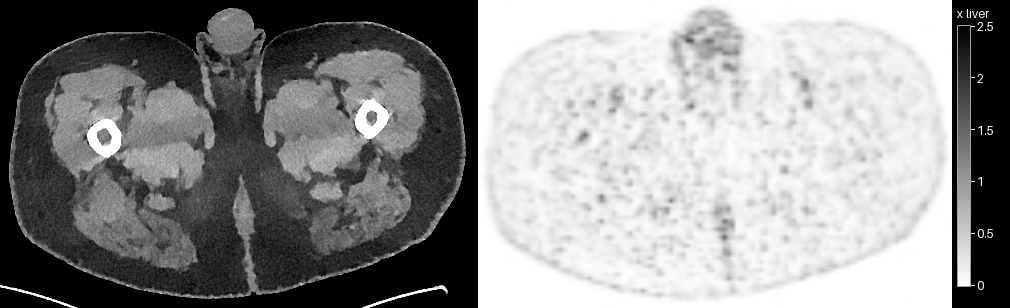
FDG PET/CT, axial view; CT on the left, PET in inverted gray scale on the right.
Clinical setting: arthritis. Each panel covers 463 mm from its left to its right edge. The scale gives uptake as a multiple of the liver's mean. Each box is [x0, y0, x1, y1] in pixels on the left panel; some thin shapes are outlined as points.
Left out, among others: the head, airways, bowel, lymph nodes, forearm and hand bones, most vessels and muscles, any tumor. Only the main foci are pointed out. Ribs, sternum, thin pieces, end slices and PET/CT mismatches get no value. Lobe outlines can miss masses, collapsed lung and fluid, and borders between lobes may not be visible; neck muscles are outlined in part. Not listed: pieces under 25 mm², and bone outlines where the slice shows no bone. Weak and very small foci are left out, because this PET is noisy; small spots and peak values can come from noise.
Upper thighs.
| Structure | Location | Uptake |
|---|---|---|
| left gluteus maximus | [319, 165, 400, 247] | mean uptake 0.2 times the liver's |
| right gluteus maximus | [82, 182, 191, 266] | mean uptake 0.2 times the liver's |
| left femur | [355, 98, 388, 139] | mean uptake 0.2 times the liver's |
| right femur | [87, 118, 121, 157] | mean uptake 0.4 times the liver's |